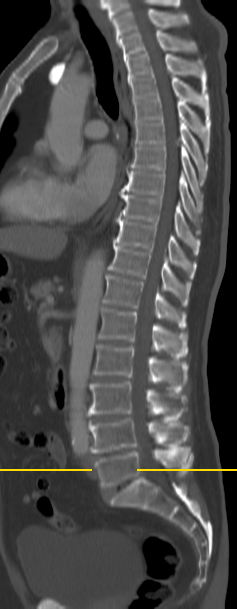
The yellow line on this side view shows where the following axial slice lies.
Level: L5.
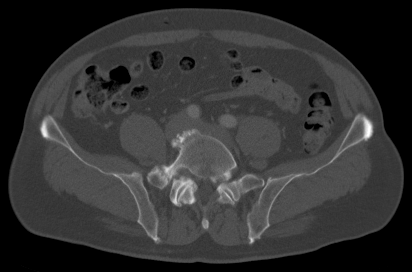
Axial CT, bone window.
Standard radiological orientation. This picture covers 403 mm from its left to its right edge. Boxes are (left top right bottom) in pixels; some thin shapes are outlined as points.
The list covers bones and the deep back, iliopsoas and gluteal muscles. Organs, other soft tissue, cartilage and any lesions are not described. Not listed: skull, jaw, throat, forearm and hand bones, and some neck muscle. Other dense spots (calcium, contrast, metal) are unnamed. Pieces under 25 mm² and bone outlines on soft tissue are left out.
| Structure | Location |
|---|---|
| L5 vertebra | (163 129 236 180) and (177 186 194 205) and (219 192 233 203) and (202 218 208 228) |
| left ilium | outline 357,113 364,113 373,124 371,136 346,149 333,162 310,176 296,177 286,183 271,204 267,228 259,239 249,243 246,217 259,200 268,178 313,170 330,160 |
| right ilium | outline 48,113 65,139 83,157 114,172 138,172 141,175 148,200 158,217 158,243 137,222 139,209 121,180 86,165 61,143 42,136 40,123 |
| sacrum | (220 173 264 197) and (146 169 170 188) and (171 180 178 189) |
| left deep back muscles | (212 209 244 243) |
| right deep back muscles | (162 206 199 242) |
| left gluteus maximus | (275 217 311 234) |
| right gluteus maximus | (100 220 136 236) |
| left gluteus medius | (274 144 368 219) |
| right gluteus medius | (43 144 134 217) |
| left psoas | (235 118 279 159) |
| left iliacus | outline 343,130 335,151 318,165 281,174 271,171 272,167 286,161 321,152 |
| right iliopsoas | (122 115 165 160) and outline 74,143 97,155 124,158 136,168 117,169 98,165 83,156 |